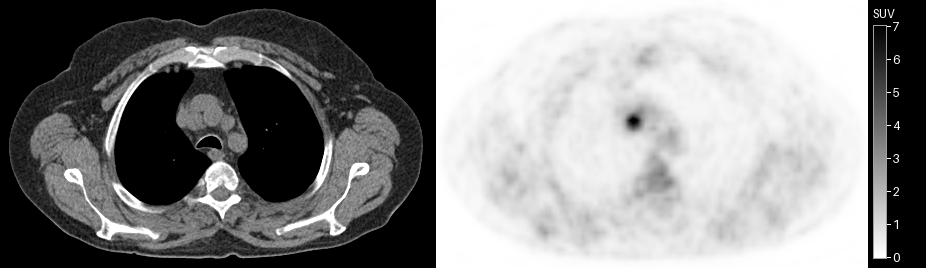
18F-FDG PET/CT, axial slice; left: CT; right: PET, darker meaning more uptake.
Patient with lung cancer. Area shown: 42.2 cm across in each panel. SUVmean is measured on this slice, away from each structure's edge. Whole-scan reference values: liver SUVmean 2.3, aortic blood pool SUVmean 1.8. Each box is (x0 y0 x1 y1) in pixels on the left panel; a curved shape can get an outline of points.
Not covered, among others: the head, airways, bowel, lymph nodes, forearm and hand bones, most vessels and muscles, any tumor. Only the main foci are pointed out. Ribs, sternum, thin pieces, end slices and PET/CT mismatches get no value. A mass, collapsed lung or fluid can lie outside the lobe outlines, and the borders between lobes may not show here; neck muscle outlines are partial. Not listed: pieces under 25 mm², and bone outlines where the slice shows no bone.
Thoracic level.
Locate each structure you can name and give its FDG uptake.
On this slice:
- Left upper lobe: (228 67 322 200); SUVmean 0.4, well below the liver
- Right upper lobe: (116 73 210 203); SUVmean 0.5, well below the liver
- Left deep back muscles: (226 204 256 226); SUVmean 1.0
- Right deep back muscles: (182 206 216 229); SUVmean 1.0
- Left scapula: outline 355,163 366,163 368,170 352,178 345,196 334,209 334,218 344,228 342,231 332,234 328,222 321,219 277,234 276,229 315,217 332,206 343,195 350,169; SUVmean 1.3
- Right scapula: outline 72,168 80,172 86,196 100,213 116,223 148,228 155,236 121,231 109,238 99,236 100,216 87,201 81,186 65,177 65,171; SUVmean 1.9
- Sternum: (189 48 222 67)
- Vertebra: (205 162 238 192) and outline 206,195 219,202 225,201 233,195 239,196 239,200 228,206 222,217 209,203 199,200 194,201 193,205 188,203 190,199 198,199; SUVmean 2.9
- Right ribs: outline 143,73 145,77 125,102 113,139 113,149 108,154 106,136 114,113 131,84 and outline 114,184 118,184 134,198 141,201 144,208 150,211 143,211 126,203 114,188
- Left ribs: (265 59 290 77) and outline 330,142 330,158 326,174 318,188 311,194 316,186 317,173 322,165 325,147
Focal uptake in the chest, right of the midline, at (190 111 206 130): peak above SUV 7, the top of the scale.